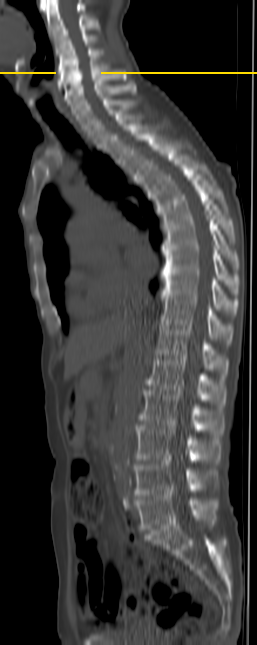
Sagittal CT along the spine; the yellow line, broken over the vertebra, marks the level of the next picture.
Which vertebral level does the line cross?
Level: C5.
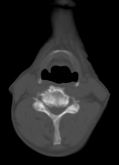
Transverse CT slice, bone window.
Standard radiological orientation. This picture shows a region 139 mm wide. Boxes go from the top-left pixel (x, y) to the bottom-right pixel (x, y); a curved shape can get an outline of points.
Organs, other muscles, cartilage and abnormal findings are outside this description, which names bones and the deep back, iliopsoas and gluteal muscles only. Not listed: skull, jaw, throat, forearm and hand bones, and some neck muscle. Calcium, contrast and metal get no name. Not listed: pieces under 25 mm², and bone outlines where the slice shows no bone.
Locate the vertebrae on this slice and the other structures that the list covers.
Labeled structures:
- C5: (33, 86) to (68, 122) and (61, 98) to (78, 115)
- Part of C6: (51, 114) to (61, 144) and (68, 103) to (75, 107)